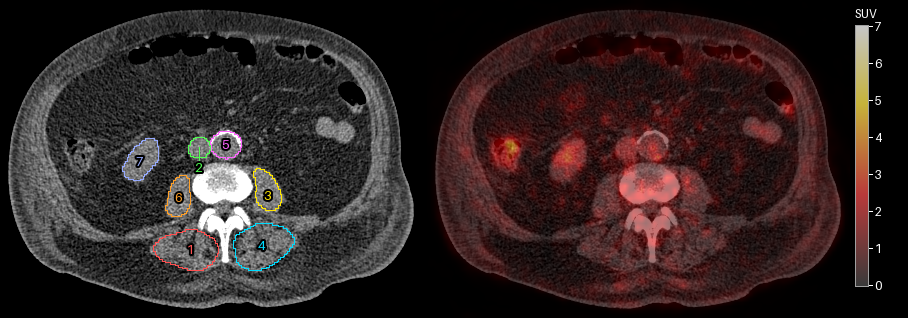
[18F]FDG PET/CT, axial slice; CT on the left, PET fused with CT on the right.
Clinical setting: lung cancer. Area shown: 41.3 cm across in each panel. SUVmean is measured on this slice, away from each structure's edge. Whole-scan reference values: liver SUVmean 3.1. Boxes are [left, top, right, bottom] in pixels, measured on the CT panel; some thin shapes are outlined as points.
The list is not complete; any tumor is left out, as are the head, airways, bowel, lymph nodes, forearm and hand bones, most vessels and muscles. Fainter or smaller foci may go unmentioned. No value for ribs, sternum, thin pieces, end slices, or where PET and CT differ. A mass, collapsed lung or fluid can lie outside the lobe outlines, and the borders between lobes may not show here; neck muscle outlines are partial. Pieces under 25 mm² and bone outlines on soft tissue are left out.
The slice passes through the abdomen.
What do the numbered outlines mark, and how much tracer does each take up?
1: right deep back muscles, SUVmean 0.8
2: inferior vena cava, SUVmean 1.7, below the liver
3: left psoas, SUVmean 1.1
4: left deep back muscles, SUVmean 0.7
5: aorta, SUVmean 1.5, below the liver
6: right psoas, SUVmean 0.8
7: right kidney, SUVmean 2.1, below the liver
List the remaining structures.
Vertebrae (parts of two levels): [193, 171, 252, 202] and [235, 206, 249, 225] and [198, 208, 214, 228] and outline 211,215 224,223 237,215 243,223 241,228 235,227 229,232 227,261 222,261 218,229 208,230 207,222; SUVmean 1.4